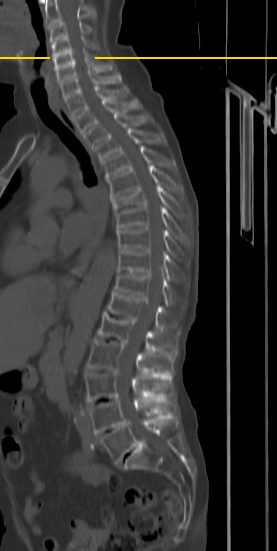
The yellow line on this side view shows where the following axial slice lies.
The line runs through the body of C5.
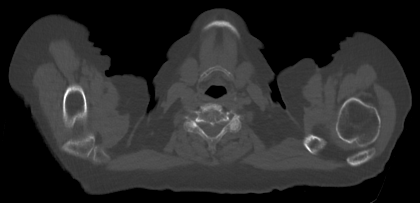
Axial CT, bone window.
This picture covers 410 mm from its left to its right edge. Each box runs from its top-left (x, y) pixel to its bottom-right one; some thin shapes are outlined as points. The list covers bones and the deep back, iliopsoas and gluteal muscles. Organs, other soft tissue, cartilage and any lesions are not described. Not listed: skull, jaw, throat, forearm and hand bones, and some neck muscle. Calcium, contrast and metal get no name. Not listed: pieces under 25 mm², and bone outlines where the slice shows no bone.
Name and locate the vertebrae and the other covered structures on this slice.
The C5 vertebra is at (184, 104) to (240, 149). Left clavicle at (303, 135) to (326, 153). The right clavicle is at (92, 147) to (105, 160). Left humerus at (335, 97) to (380, 147). The right humerus is at (62, 83) to (87, 128). The left scapula is at (347, 147) to (373, 165). Right scapula at (63, 133) to (93, 156). The left deep back muscles (part) are at (225, 146) to (232, 153).